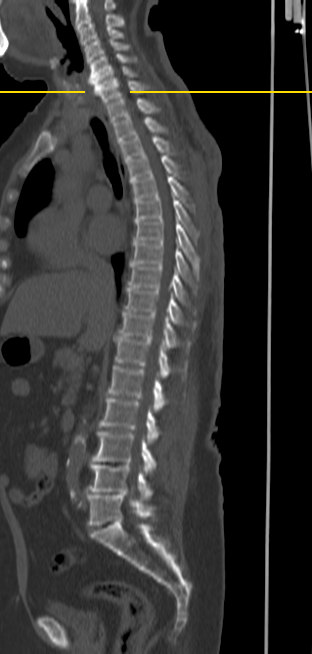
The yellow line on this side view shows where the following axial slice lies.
The line crosses the C7 vertebral body.
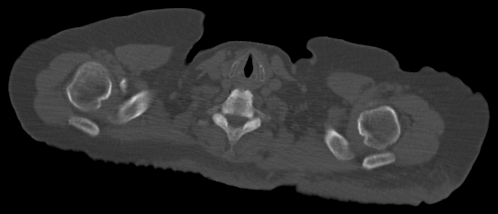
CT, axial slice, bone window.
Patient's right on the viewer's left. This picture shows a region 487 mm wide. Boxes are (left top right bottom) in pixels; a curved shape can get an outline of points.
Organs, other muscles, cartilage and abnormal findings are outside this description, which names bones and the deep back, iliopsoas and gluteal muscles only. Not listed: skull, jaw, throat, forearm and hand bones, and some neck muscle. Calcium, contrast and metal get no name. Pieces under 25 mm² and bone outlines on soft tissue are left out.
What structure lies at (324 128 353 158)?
Left clavicle.
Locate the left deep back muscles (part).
At (237 133 265 158).
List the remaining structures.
Left humerus: (357 105 400 150)
Right scapula: (70 116 98 135) and (120 79 126 92)
Right deep back muscles (part): (198 125 225 150)
Right humerus: (67 62 111 111)
C7 vertebra: outline 237,91 248,94 251,105 270,119 263,119 256,128 243,133 231,145 225,129 212,119 208,109 221,105
Right clavicle: (108 92 152 121)
Left scapula: (363 150 393 169)